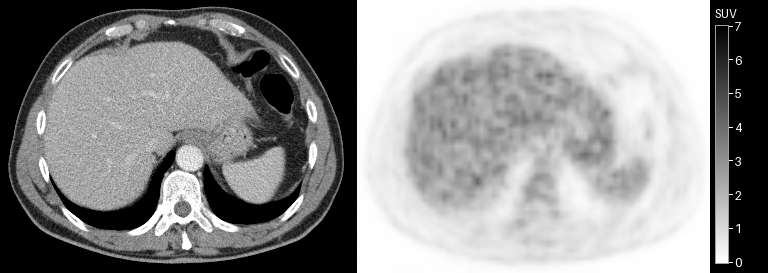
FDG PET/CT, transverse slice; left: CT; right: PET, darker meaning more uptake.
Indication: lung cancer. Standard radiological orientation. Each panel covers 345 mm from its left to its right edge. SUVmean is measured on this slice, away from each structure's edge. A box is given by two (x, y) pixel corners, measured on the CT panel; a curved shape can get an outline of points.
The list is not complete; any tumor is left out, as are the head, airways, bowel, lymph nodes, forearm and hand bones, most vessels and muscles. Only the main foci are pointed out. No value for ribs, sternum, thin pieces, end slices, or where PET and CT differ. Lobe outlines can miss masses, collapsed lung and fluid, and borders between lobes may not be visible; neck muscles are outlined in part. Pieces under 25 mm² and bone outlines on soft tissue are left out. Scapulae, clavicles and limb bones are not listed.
Level of the lung bases and upper abdomen.
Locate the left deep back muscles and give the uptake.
At (190, 228)-(244, 250); SUVmean about 0.9.
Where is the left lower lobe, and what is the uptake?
Outline (205, 167) (225, 194) (244, 203) (271, 203) (289, 197) (298, 189) (297, 196) (286, 210) (272, 219) (254, 223) (227, 222) (213, 211) (208, 202); SUVmean about 0.5, well below the liver.
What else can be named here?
Left ribs: (281, 57)-(298, 77) and (307, 101)-(315, 120) and (310, 144)-(315, 168) and (282, 198)-(301, 220) and (201, 205)-(234, 230)
Right lower lobe: outline (170, 152) (174, 152) (174, 159) (161, 177) (154, 211) (138, 227) (124, 230) (94, 227) (76, 216) (59, 194) (58, 191) (71, 203) (90, 211) (121, 211) (134, 206) (147, 193) (159, 166); SUVmean about 0.8, well below the liver
Liver: (45, 43)-(246, 208); SUVmean about 2.6
Vertebrae (parts of two levels): (155, 171)-(212, 234) and (182, 232)-(190, 248); SUVmean about 2.2
Inferior vena cava: (145, 138)-(160, 151)
Stomach: (199, 101)-(252, 162); SUVmean about 2.6; in or next to it: peak SUV 4.0 in this picture
Right ribs: (52, 61)-(70, 82) and (38, 112)-(44, 133) and (40, 159)-(49, 180) and outline (158, 204) (164, 207) (164, 212) (156, 222) (143, 233) (131, 233) (131, 231) (142, 226) (149, 219) and (64, 209)-(85, 230)
Right deep back muscles: (131, 229)-(180, 250); SUVmean about 1.1
Aorta: (176, 146)-(203, 171); SUVmean about 1.8, below the liver
Spleen: (222, 147)-(283, 202); SUVmean about 1.9, below the liver